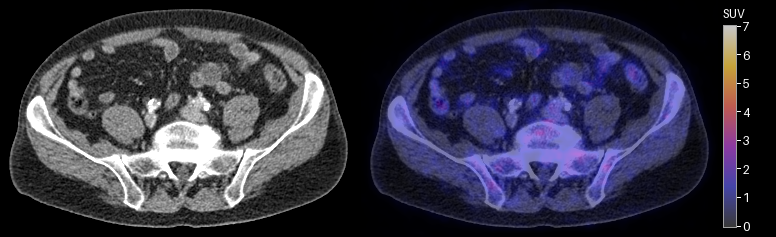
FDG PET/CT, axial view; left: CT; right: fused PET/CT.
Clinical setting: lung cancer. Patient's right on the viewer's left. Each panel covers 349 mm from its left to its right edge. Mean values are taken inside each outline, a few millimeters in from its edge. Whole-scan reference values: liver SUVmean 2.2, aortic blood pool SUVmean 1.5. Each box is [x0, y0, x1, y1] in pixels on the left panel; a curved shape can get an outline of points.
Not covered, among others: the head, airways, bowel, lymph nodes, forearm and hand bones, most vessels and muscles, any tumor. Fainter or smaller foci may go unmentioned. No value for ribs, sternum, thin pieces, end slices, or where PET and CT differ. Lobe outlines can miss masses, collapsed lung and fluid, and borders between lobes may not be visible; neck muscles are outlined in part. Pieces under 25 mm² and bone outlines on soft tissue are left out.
The slice passes through the pelvis.
| Structure | Location | Uptake |
|---|---|---|
| left iliac artery | [192, 97, 212, 110] | - |
| right iliac artery | [147, 98, 160, 111] | - |
| left iliac vein | [181, 106, 208, 122] | mean SUV 1.5, below the liver |
| right iliac vein | [144, 112, 155, 126] | - |
| left paraspinal muscles | [189, 183, 221, 210] | mean SUV 0.7 |
| right paraspinal muscles | [145, 181, 178, 211] | mean SUV 0.8 |
| right gluteus maximus | [96, 195, 115, 205] | - |
| left gluteus medius | outline 321,107 326,107 326,130 320,148 308,159 250,190 247,181 256,166 281,144 303,131 | mean SUV 0.8 |
| right gluteus medius | outline 32,134 41,135 76,157 111,172 120,183 120,191 109,193 97,185 48,167 33,148 | mean SUV 0.8 |
| left psoas muscle | [222, 95, 257, 137] | mean SUV 0.6 |
| left iliacus muscle | outline 298,87 303,94 294,122 263,145 250,147 249,141 257,137 270,120 286,110 | mean SUV 0.6 |
| right psoas muscle | [104, 106, 141, 139] | mean SUV 0.8 |
| right iliacus muscle | outline 56,117 93,143 106,141 117,151 96,154 81,147 59,130 | mean SUV 0.6 |
| left iliac bone | outline 307,71 318,77 323,86 317,111 308,122 287,134 252,164 241,188 243,196 230,207 224,191 232,183 245,151 268,148 298,117 | mean SUV 1.5 |
| right iliac bone | outline 36,95 43,97 52,122 68,141 96,157 118,155 135,185 143,192 140,208 136,210 124,202 124,188 111,168 33,128 27,117 27,106 | mean SUV 1.4 |
| sacrum | [122, 143, 241, 180] | mean SUV 1.6 |
| vertebra | [156, 121, 218, 145] | mean SUV 1.7 |